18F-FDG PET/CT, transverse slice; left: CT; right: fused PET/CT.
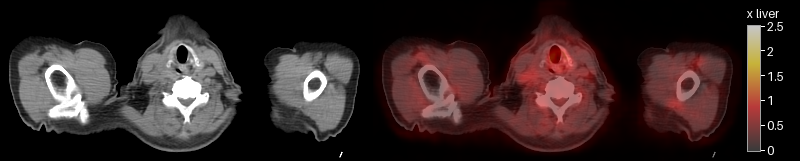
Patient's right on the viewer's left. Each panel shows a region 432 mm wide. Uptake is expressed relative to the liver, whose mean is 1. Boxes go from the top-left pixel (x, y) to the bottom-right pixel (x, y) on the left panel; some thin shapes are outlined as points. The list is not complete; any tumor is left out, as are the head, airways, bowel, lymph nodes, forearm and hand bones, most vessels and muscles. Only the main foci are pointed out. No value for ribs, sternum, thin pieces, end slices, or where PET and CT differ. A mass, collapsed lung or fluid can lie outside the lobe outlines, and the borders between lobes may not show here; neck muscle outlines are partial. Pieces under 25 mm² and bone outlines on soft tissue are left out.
Level of the middle cervical spine.
| Structure | Location | Uptake |
|---|---|---|
| left paraspinal muscles (part) | (192, 110) to (208, 128) | about 0.4 x liver |
| right paraspinal muscles (part) | (156, 110) to (177, 129) | about 0.5 x liver |
| right clavicle | (80, 107) to (86, 119) | - |
| left humerus | (303, 71) to (326, 100) | about 0.3 x liver |
| right humerus | (45, 64) to (77, 104) | about 0.2 x liver |
| right scapula | (50, 94) to (82, 116) | about 0.3 x liver |
| cervical vertebrae (parts of two levels) | (176, 78) to (197, 89) and (163, 84) to (208, 122) | - |